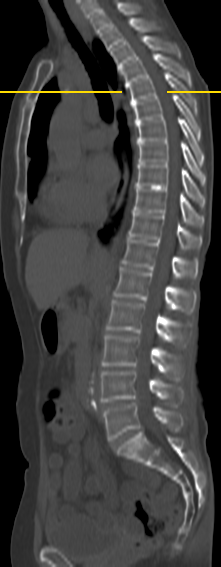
Sagittal CT along the spine; the yellow line, broken over the vertebra, marks the level of the next picture.
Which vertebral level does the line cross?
Level: T5.
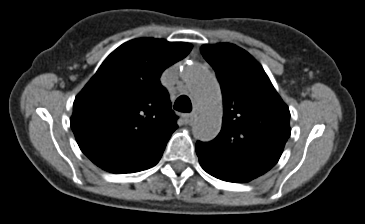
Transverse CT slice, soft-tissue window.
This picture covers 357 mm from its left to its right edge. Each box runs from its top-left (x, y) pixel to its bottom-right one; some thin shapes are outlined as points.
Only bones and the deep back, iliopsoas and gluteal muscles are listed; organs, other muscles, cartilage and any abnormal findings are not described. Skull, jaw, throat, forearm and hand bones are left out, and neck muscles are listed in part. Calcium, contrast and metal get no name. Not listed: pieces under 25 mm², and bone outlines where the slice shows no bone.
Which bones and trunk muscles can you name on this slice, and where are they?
| Structure | Location |
|---|---|
| T5 vertebra | (165, 131) to (193, 162) and (171, 174) to (192, 193) |
| part of T6 | (163, 165) to (173, 174) and (182, 168) to (192, 174) |
| left 2nd rib | (263, 66) to (278, 90) |
| left 3rd rib | (290, 106) to (296, 119) |
| left 4th rib | (291, 126) to (298, 141) |
| left 5th rib | (277, 151) to (289, 168) |
| left 6th rib | outline (194, 161) (204, 172) (218, 180) (249, 186) (249, 188) (247, 190) (219, 188) (206, 180) (194, 168) |
| right 2nd rib | (94, 37) to (129, 71) |
| right 3rd rib | (66, 95) to (73, 110) |
| right 4th rib | (62, 115) to (69, 130) |
| right 5th rib | (71, 138) to (81, 159) |
| right 6th rib | outline (163, 160) (160, 168) (139, 181) (110, 181) (105, 177) (105, 175) (145, 171) (155, 167) |
| sternum | (168, 30) to (206, 42) |
| left scapula | outline (319, 124) (324, 126) (322, 133) (310, 141) (302, 163) (283, 183) (280, 195) (273, 197) (286, 176) (300, 162) (308, 135) (313, 127) |
| right scapula | outline (38, 108) (44, 108) (51, 116) (54, 139) (61, 152) (70, 161) (78, 182) (73, 178) (71, 166) (57, 150) (51, 136) (49, 123) (37, 113) |
| left deep back muscles | (183, 180) to (212, 198) |
| right deep back muscles | (142, 178) to (173, 196) |